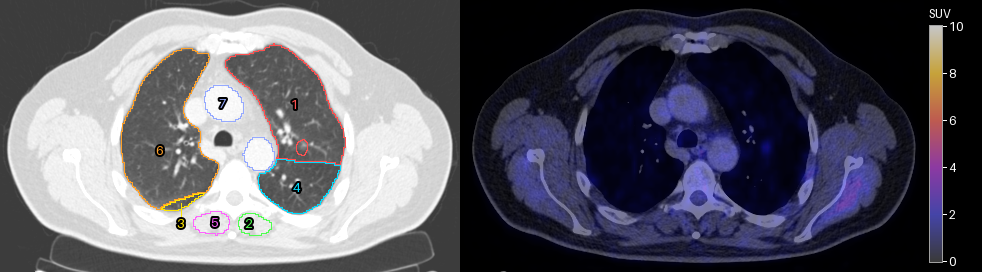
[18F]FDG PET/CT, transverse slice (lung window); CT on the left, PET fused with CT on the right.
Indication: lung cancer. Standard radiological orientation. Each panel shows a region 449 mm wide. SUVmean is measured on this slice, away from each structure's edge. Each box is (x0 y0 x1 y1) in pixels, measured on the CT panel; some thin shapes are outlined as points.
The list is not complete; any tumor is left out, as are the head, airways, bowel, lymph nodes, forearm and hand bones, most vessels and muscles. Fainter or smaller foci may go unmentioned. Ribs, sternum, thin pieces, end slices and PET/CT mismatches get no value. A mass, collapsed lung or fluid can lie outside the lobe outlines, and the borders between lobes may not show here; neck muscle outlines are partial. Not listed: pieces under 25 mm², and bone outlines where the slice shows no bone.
The slice passes through the chest.
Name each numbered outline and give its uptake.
1: left upper lobe, SUVmean about 0.4
2: left deep back muscles, SUVmean about 0.8
3: right lower lobe
4: left lower lobe, SUVmean about 0.5
5: right deep back muscles, SUVmean about 1.0
6: right upper lobe, SUVmean about 0.5
7: aorta, SUVmean about 1.5
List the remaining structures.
Left scapula: outline 384,156 397,158 397,164 383,174 376,195 351,218 346,237 332,241 331,237 376,191 381,172 380,161; SUVmean about 1.3
Right scapula: outline 67,149 76,149 80,153 79,177 86,192 125,233 109,230 106,214 81,188 75,165 64,159 63,153; SUVmean about 1.0
Sternum: (216 33 248 53)
Vertebrae (parts of two levels): outline 231,162 239,162 249,172 249,197 269,208 267,217 255,209 245,209 235,217 222,209 200,212 200,205 219,200 220,173 and (228 231 235 238); SUVmean about 1.6
Right ribs: (112 110 121 144) and (113 173 126 196) and (208 182 217 195) and (135 207 172 224)
Left ribs: (344 114 352 153) and (335 180 348 204) and outline 253,184 281,211 292,216 315,216 318,217 317,221 311,226 298,226 285,221 251,194